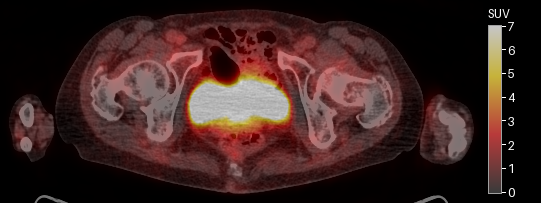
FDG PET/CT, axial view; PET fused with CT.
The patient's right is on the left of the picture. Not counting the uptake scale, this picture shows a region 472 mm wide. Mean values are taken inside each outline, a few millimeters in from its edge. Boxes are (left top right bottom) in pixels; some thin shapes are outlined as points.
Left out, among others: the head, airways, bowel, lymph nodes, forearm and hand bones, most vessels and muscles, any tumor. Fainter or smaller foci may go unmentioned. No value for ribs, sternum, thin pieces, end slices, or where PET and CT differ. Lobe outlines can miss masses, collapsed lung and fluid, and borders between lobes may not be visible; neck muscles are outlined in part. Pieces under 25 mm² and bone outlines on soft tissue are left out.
Pelvis.
[{"structure": "urinary bladder", "location": "(190 82 270 120)", "uptake": "peak over SUV 7, where the scale ends"}, {"structure": "left femoral artery", "location": "(305 35 315 47)"}, {"structure": "right femoral artery", "location": "(167 31 175 40)"}, {"structure": "left femoral vein", "location": "(293 41 306 53)"}, {"structure": "right femoral vein", "location": "(175 34 184 43)"}, {"structure": "left gluteus maximus", "location": "outline 367,132 380,134 377,142 334,164 270,174 256,170 259,161 268,155 314,157", "uptake": "SUVmean about 0.9"}, {"structure": "right gluteus maximus", "location": "outline 91,118 124,124 145,143 156,148 203,155 212,161 214,171 202,173 173,167 114,147 93,130", "uptake": "SUVmean about 0.8"}, {"structure": "left iliopsoas", "location": "(315 40 357 68)", "uptake": "SUVmean about 1.0"}, {"structure": "right iliopsoas", "location": "(139 35 167 54)", "uptake": "SUVmean about 0.9"}, {"structure": "left acetabulum, superior pubic ramus and ischium", "location": "outline 278,51 301,58 314,69 307,77 306,93 310,97 317,95 322,103 335,111 332,117 335,137 326,148 316,147 308,136 307,115 298,81 289,70 279,67", "uptake": "SUVmean about 0.9"}, {"structure": "right acetabulum, superior pubic ramus and ischium", "location": "outline 201,49 201,62 184,77 172,117 172,131 166,139 151,140 147,136 147,115 142,108 175,90 175,75 168,70 167,61 178,52", "uptake": "SUVmean about 0.8"}, {"structure": "coccyx or lowest sacrum", "location": "(231 165 240 174)"}, {"structure": "left femur", "location": "(315 67 392 128)", "uptake": "SUVmean about 0.8"}, {"structure": "right femur", "location": "(91 59 169 119)", "uptake": "SUVmean about 0.6"}]
On PET there is increased uptake at (188 74 289 127), in or next to the urinary bladder (peak over SUV 7, where the scale ends).